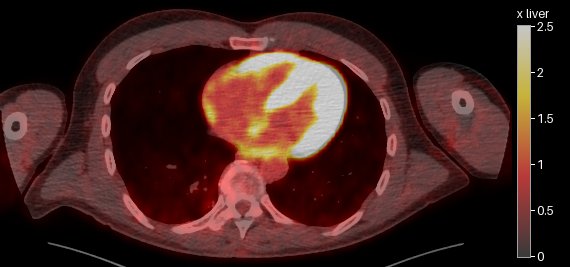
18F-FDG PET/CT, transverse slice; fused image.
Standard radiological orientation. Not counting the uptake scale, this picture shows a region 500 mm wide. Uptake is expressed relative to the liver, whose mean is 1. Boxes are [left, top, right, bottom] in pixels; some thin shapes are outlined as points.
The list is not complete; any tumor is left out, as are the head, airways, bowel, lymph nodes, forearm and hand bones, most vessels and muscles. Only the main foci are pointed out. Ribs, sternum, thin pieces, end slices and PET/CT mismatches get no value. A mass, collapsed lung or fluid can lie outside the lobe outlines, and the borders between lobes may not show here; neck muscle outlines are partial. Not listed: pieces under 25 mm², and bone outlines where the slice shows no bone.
Chest.
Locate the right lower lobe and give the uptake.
At [113, 129, 234, 223]; mean uptake 0.3 times the liver's.
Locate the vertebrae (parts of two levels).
At [223, 168, 237, 192] and outline 234,194 240,196 233,205 239,216 228,216 223,219 223,223 217,229 212,229 211,225 218,214 228,209 226,199 and [246, 202, 260, 215] and [235, 220, 251, 236].
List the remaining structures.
Left ribs: [341, 59, 367, 79] and [380, 99, 390, 118] and [388, 134, 394, 155] and [377, 171, 388, 193] and [261, 195, 291, 224] and [323, 213, 362, 235]
Left deep back muscles: [248, 224, 299, 244]; mean uptake 0.4 times the liver's
Sternum: [229, 37, 265, 49]
Left atrium: [243, 120, 290, 150]; mean uptake 1.1 times the liver's
Aorta: [261, 155, 289, 181]; mean uptake 0.9 times the liver's
Right middle lobe: [110, 46, 248, 141]; mean uptake 0.2 times the liver's
Left humerus: [452, 90, 473, 114]; mean uptake 0.3 times the liver's
Myocardium: outline 314,67 325,68 339,79 344,88 344,110 336,129 322,144 300,152 292,145 313,139 331,118 335,106 335,88 331,80 323,75 309,76 288,98 267,106 264,103 295,74; over 2.5 x liver, where the scale ends
Right atrium: [203, 68, 257, 138]; mean uptake 1.0 times the liver's
Right deep back muscles: [197, 224, 237, 244]; mean uptake 0.4 times the liver's
Right ribs: [127, 51, 150, 69] and [104, 83, 114, 102] and [103, 116, 110, 136] and [106, 150, 114, 173] and [124, 194, 153, 227] and outline 220,196 224,205 206,227 190,232 175,232 174,228 206,215 216,205
Left upper lobe: outline 302,52 317,53 337,61 366,84 383,113 386,149 359,149 331,157 316,154 338,131 345,111 345,89 329,66; mean uptake 0.2 times the liver's
Right humerus: [4, 112, 26, 139]; mean uptake 0.2 times the liver's
Right ventricle: [238, 53, 316, 106]; mean uptake 1.7 times the liver's
Left ventricle: [263, 76, 334, 144]; mean uptake 2.2 times the liver's
Left lower lobe: [267, 149, 384, 226]; mean uptake 0.3 times the liver's